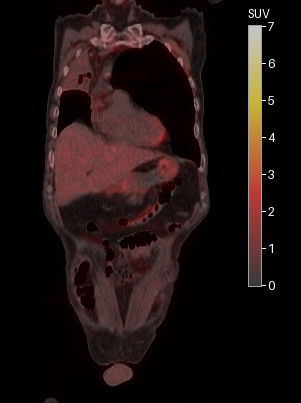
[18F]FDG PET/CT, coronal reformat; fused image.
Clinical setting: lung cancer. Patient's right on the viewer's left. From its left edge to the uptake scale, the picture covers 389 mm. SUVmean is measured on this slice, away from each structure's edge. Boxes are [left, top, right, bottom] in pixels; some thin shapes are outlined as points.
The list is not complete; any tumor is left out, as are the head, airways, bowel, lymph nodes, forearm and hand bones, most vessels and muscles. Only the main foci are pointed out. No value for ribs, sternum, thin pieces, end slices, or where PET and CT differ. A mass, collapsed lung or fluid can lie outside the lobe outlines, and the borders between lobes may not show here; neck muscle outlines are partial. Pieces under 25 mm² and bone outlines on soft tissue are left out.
The plane lies in the front part of the trunk.
On this slice:
Liver: [55, 124, 159, 205]; mean SUV 1.1
Lower lobe of the right lung: [57, 127, 62, 132]
Middle lobe of the right lung: [59, 97, 89, 126]; mean SUV 0.1, well below the liver
Upper lobe of the left lung: [111, 43, 199, 164]; mean SUV 0.2, well below the liver
Pancreas: [128, 189, 140, 201]
Stomach with its contents: [107, 157, 178, 190]; mean SUV 0.9, below the liver
Heart muscle: [131, 111, 164, 145]; mean SUV 0.7, below the liver
Left ventricle: [139, 116, 160, 140]; mean SUV 0.8, below the liver
Right ventricle: [99, 94, 143, 145]; mean SUV 0.6, below the liver
Aorta: [106, 67, 110, 70]
Pulmonary artery: [114, 90, 125, 95]
Left clavicle: [128, 24, 141, 36]; mean SUV 0.7
Right clavicle: [101, 24, 112, 36]; mean SUV 0.7
Sternum: [105, 32, 136, 46]
Right ribs: [76, 51, 80, 55] and [64, 67, 67, 74] and [57, 88, 61, 95] and [54, 109, 58, 115] and [52, 127, 56, 136] and [49, 150, 53, 166]
Left ribs: [147, 36, 152, 40] and [165, 43, 169, 51] and [177, 58, 182, 66] and [188, 79, 192, 87] and [193, 99, 197, 110] and [193, 126, 197, 138] and [199, 154, 204, 170]